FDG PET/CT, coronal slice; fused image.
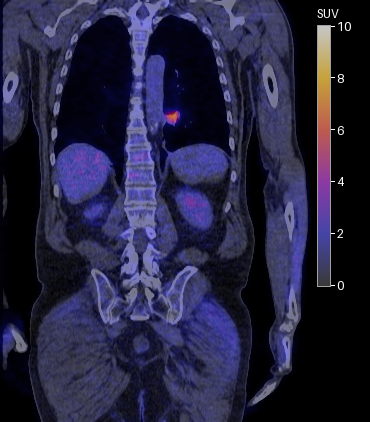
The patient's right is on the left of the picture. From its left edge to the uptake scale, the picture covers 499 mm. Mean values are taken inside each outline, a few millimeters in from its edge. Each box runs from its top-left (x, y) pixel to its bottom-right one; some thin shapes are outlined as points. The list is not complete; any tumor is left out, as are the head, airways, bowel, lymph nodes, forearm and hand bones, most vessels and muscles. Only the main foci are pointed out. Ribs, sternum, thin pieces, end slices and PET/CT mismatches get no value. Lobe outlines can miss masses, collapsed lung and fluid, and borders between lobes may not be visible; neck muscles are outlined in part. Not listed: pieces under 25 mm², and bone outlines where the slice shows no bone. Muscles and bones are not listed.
The plane lies in the back part of the trunk.
Left kidney (175, 191) to (212, 228): SUVmean 2.3, similar to the liver. Right kidney at (84, 204) to (102, 217). The liver is at (56, 143) to (109, 203), SUVmean 2.1. Left lower lobe (149, 49) to (229, 153) and (160, 148) to (165, 168): SUVmean 0.4, well below the liver. The right lower lobe is at (54, 66) to (130, 183), SUVmean 0.4, well below the liver. Left upper lobe (149, 17) to (213, 61): SUVmean 0.4, well below the liver. The right upper lobe is at (71, 17) to (129, 68), SUVmean 0.4, well below the liver. Spleen (171, 143) to (227, 183): SUVmean 1.5, below the liver. The aorta is at (145, 54) to (164, 134), SUVmean 1.7, below the liver.
Focal uptake in the left lung field, in or next to the left lower lobe, at (165, 111) to (178, 123): peak SUV 6.6 in this picture.